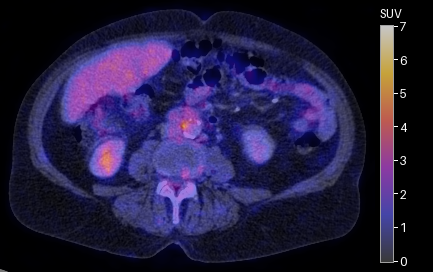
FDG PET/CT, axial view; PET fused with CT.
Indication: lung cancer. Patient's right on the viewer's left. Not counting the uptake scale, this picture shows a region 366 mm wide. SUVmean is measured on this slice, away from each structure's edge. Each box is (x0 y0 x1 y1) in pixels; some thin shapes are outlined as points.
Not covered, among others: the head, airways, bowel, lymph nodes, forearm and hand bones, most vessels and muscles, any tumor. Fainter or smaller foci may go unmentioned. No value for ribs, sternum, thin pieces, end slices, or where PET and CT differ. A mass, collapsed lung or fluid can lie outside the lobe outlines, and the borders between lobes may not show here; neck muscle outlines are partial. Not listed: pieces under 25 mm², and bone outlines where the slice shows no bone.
The slice passes through the abdomen.
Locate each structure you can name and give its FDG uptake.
Left kidney: (243 127 274 161). Right kidney (89 139 123 177): SUVmean 3.1, similar to the liver. Liver, (60 42 171 123), SUVmean 2.7. The aorta is at (183 121 200 137), SUVmean 2.4, similar to the liver. Inferior vena cava (160 121 180 137): SUVmean 1.9, below the liver. The left deep back muscles are at (184 193 236 232), SUVmean 0.9. Right deep back muscles, (115 195 168 232), SUVmean 0.9. Left psoas (208 148 231 181): SUVmean 1.1. Right psoas, (128 141 153 180), SUVmean 1.1. Vertebrae (parts of two levels): (157 181 167 194) and (188 182 197 198) and outline 166,185 173,192 174,198 177,198 181,190 186,187 191,193 191,197 183,197 177,202 176,223 172,218 174,202 167,195 160,194.
Increased uptake in or close to the right kidney lies at (103 154 109 163); peak SUV 4.5 in this picture.